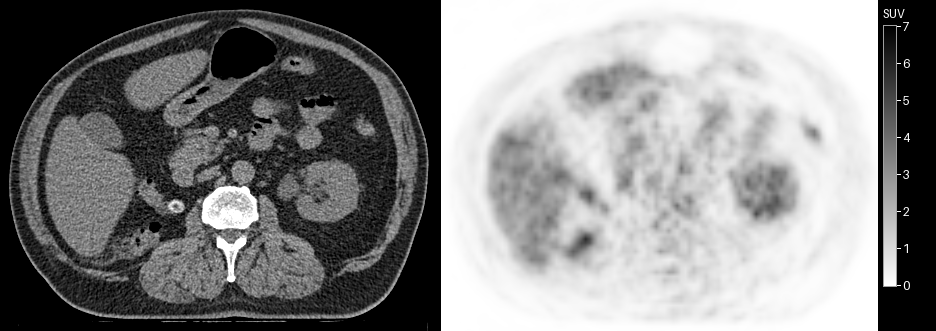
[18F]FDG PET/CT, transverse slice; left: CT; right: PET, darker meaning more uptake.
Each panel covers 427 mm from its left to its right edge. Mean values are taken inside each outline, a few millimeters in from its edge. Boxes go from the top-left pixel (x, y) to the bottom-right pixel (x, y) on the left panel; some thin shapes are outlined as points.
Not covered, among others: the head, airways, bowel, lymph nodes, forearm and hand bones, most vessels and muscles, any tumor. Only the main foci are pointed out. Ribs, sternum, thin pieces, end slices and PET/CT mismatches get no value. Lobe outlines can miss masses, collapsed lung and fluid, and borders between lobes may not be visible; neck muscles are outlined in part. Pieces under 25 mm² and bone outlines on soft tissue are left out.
Abdominal level.
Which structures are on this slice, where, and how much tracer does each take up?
[{"structure": "gallbladder", "location": "(79, 112) to (123, 148)", "uptake": "SUVmean about 1.9"}, {"structure": "left kidney", "location": "(296, 162) to (359, 221)", "uptake": "SUVmean about 3.2"}, {"structure": "liver", "location": "(44, 115) to (134, 254) and (124, 49) to (208, 108)", "uptake": "SUVmean about 2.7"}, {"structure": "pancreas", "location": "(176, 129) to (223, 167)", "uptake": "SUVmean about 2.1"}, {"structure": "stomach", "location": "(164, 25) to (277, 125)", "uptake": "SUVmean about 0.9"}, {"structure": "aorta", "location": "(232, 160) to (254, 182)", "uptake": "SUVmean about 2.5"}, {"structure": "inferior vena cava", "location": "(196, 168) to (215, 181)"}, {"structure": "left deep back muscles", "location": "(238, 243) to (319, 296)", "uptake": "SUVmean about 0.8"}, {"structure": "right deep back muscles", "location": "(144, 249) to (223, 298)", "uptake": "SUVmean about 0.7"}, {"structure": "left psoas", "location": "(260, 197) to (279, 233)", "uptake": "SUVmean about 0.8"}, {"structure": "right psoas", "location": "(186, 206) to (202, 236)", "uptake": "SUVmean about 1.1"}, {"structure": "vertebra", "location": "(203, 186) to (257, 228) and outline (220, 239) (229, 245) (236, 240) (245, 239) (245, 244) (235, 252) (232, 281) (227, 279) (229, 266) (226, 254) (216, 245)", "uptake": "SUVmean about 2.0"}]
Increased uptake in or close to the left kidney lies at (314, 209) to (320, 215) and (324, 196) to (337, 211); highest among them: peak SUV 5.0 in this picture.
There is also increased uptake at (136, 235) to (149, 247) (peak SUV 5.7 in this picture).